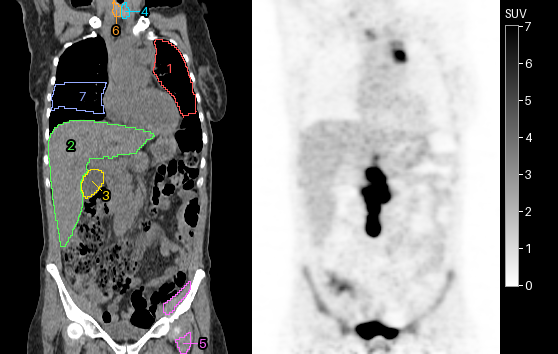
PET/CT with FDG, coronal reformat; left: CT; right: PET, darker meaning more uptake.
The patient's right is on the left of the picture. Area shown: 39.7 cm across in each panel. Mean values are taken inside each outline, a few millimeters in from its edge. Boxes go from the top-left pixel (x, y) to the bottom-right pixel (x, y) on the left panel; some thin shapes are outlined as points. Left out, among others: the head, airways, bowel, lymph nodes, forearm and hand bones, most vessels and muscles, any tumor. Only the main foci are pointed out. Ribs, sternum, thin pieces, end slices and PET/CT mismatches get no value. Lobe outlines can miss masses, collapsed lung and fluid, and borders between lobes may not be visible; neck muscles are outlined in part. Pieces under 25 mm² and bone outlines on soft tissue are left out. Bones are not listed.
The plane lies in the middle of the trunk.
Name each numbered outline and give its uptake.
1: left upper lobe, SUVmean 0.4
2: liver
3: gallbladder, SUVmean 0.8
4: left thyroid lobe
5: left iliopsoas, SUVmean 0.7
6: right thyroid lobe
7: right middle lobe, SUVmean 0.4
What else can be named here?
Urinary bladder: (104, 324) to (143, 338); peak above SUV 7, the top of the scale
Left lower lobe: (180, 112) to (200, 132)
Right lower lobe: (49, 107) to (103, 130); SUVmean 0.3
Right upper lobe: (55, 36) to (106, 83); SUVmean 0.3
Pancreas: (130, 152) to (148, 168); SUVmean 1.4
Stomach: (151, 133) to (178, 160); SUVmean 1.6
Myocardium: outline (143, 86) (155, 86) (173, 97) (178, 107) (178, 123) (174, 128) (157, 130) (156, 128) (149, 128) (135, 123) (132, 119) (130, 101) (149, 124) (164, 127) (171, 124) (174, 119) (174, 109) (168, 97) (162, 93) (141, 93) (140, 88); SUVmean 0.9
Right atrium: (102, 84) to (129, 121); SUVmean 1.4
Left ventricle: (130, 90) to (173, 126); SUVmean 1.1
Right ventricle: (126, 111) to (134, 123)
Aorta: (111, 49) to (136, 95); SUVmean 1.5
Left iliac or femoral artery: (158, 305) to (162, 308)
Right iliac or femoral artery: (91, 303) to (95, 308)
Left iliac or femoral vein: (156, 309) to (162, 317)
Right iliac or femoral vein: (91, 309) to (96, 316)
Portal and splenic vein: (90, 159) to (115, 166)
Pulmonary artery: (134, 66) to (148, 83); SUVmean 1.4
Left gluteus medius: (202, 302) to (206, 310)
Right gluteus medius: (41, 287) to (51, 329); SUVmean 0.5
Left gluteus minimus: (196, 285) to (203, 299) and (194, 302) to (197, 310)
Right gluteus minimus: (51, 277) to (60, 317); SUVmean 0.7
Right iliopsoas: (65, 285) to (90, 314) and (66, 343) to (79, 353); SUVmean 0.8
There is a focus of increased uptake in the chest, left of the midline, next to the left upper lobe (peak above SUV 7, the top of the scale), at (137, 41) to (154, 63). Focal uptake in the chest, near the midline, at (113, 30) to (122, 38): peak SUV 3.7 in this picture.
There is increased uptake outside the named organs at (87, 285) to (96, 289) (peak SUV 5.3 in this picture). Uptake is also increased at (108, 163) to (139, 237) and (121, 155) to (125, 160) (brightest of these: peak above SUV 7, the top of the scale).